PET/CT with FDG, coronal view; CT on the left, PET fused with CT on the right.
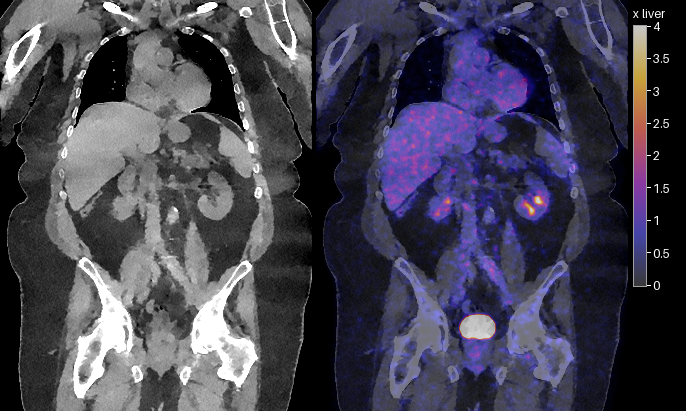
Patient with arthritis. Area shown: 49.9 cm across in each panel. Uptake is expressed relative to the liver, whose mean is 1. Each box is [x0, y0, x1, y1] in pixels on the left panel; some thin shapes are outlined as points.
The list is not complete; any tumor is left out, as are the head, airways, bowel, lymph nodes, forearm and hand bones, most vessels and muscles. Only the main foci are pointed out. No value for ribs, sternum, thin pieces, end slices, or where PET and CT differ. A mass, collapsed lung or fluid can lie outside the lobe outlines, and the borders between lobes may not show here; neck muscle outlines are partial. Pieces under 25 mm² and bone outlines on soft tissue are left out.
The plane lies in the middle of the trunk.
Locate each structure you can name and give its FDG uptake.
[{"structure": "urinary bladder", "location": "[151, 319, 171, 329]", "uptake": "peak above 4 times the liver's mean, the top of the scale"}, {"structure": "left kidney", "location": "[197, 171, 233, 219]", "uptake": "mean uptake 1.4 times the liver's"}, {"structure": "right kidney", "location": "[112, 195, 131, 220]", "uptake": "mean uptake 1.2 times the liver's"}, {"structure": "liver", "location": "[65, 101, 164, 209] and [168, 115, 181, 123]", "uptake": "here 1.0 times the whole liver's mean"}, {"structure": "left lower lobe", "location": "outline 207,105 213,109 221,109 238,115 242,120 242,126 236,123 234,119 218,111 193,110"}, {"structure": "right lower lobe", "location": "[76, 111, 81, 119]"}, {"structure": "right middle lobe", "location": "[79, 71, 125, 111]", "uptake": "mean uptake 0.2 times the liver's"}, {"structure": "left upper lobe", "location": "[179, 34, 237, 114]", "uptake": "mean uptake 0.2 times the liver's"}, {"structure": "right upper lobe", "location": "[84, 34, 125, 75]", "uptake": "mean uptake 0.1 times the liver's"}, {"structure": "pancreas", "location": "[138, 161, 156, 190] and [175, 149, 211, 166]", "uptake": "mean uptake 0.5 times the liver's"}, {"structure": "spleen", "location": "[218, 126, 251, 176]", "uptake": "mean uptake 0.5 times the liver's"}, {"structure": "stomach", "location": "[168, 120, 190, 141]", "uptake": "mean uptake 0.8 times the liver's"}, {"structure": "left thyroid lobe", "location": "[154, 11, 157, 15]"}, {"structure": "right thyroid lobe", "location": "[149, 11, 153, 15]"}, {"structure": "myocardium", "location": "outline 183,62 191,62 203,69 211,87 210,98 207,103 192,110 179,109 172,103 173,99 181,104 191,104 204,94 204,82 196,71 190,69 175,71 175,67", "uptake": "mean uptake 1.0 times the liver's"}, {"structure": "left atrium", "location": "[169, 89, 173, 94]"}, {"structure": "right atrium", "location": "[126, 72, 165, 106]", "uptake": "mean uptake 0.8 times the liver's"}, {"structure": "left ventricle", "location": "[164, 70, 203, 103]", "uptake": "mean uptake 1.0 times the liver's"}, {"structure": "aorta", "location": "[133, 35, 164, 84] and [168, 206, 178, 221]", "uptake": "mean uptake 0.8 times the liver's"}, {"structure": "right iliac artery", "location": "[140, 276, 147, 284]"}, {"structure": "left iliac vein", "location": "outline 158,242 161,242 167,258 170,257 176,261 181,267 182,273 187,277 191,304 188,304 185,299 183,285 171,274 169,262 157,253 155,247", "uptake": "mean uptake 1.1 times the liver's"}, {"structure": "right iliac vein", "location": "[143, 239, 156, 278] and [136, 285, 147, 303]", "uptake": "mean uptake 0.7 times the liver's"}, {"structure": "inferior vena cava", "location": "[145, 184, 159, 236] and [147, 106, 157, 113]", "uptake": "mean uptake 0.6 times the liver's"}, {"structure": "portal and splenic vein", "location": "[122, 145, 143, 160] and [172, 157, 182, 165]", "uptake": "mean uptake 0.7 times the liver's"}, {"structure": "pulmonary artery", "location": "[155, 47, 171, 64]", "uptake": "mean uptake 0.9 times the liver's"}, {"structure": "left gluteus medius", "location": "[238, 274, 253, 331]", "uptake": "mean uptake 0.2 times the liver's"}, {"structure": "right gluteus medius", "location": "[65, 281, 87, 334]", "uptake": "mean uptake 0.2 times the liver's"}, {"structure": "left gluteus minimus", "location": "[225, 286, 239, 331]", "uptake": "mean uptake 0.2 times the liver's"}, {"structure": "right gluteus minimus", "location": "[82, 272, 99, 329]", "uptake": "mean uptake 0.2 times the liver's"}, {"structure": "left iliopsoas", "location": "[185, 239, 236, 306]", "uptake": "mean uptake 0.2 times the liver's"}, {"structure": "right iliopsoas", "location": "[96, 246, 145, 305]", "uptake": "mean uptake 0.2 times the liver's"}, {"structure": "left ilium and acetabulum", "location": "outline 244,259 251,264 251,268 235,281 235,284 225,297 223,308 221,309 224,325 220,328 210,325 199,333 198,338 201,343 209,349 205,353 201,351 194,353 191,344 196,315 208,301 224,288 226,282 234,273 236,266", "uptake": "mean uptake 0.4 times the liver's"}, {"structure": "left inferior pubic (ischiopubic) ramus and ischium", "location": "[180, 365, 190, 384]", "uptake": "mean uptake 0.3 times the liver's"}, {"structure": "right ilium and acetabulum", "location": "outline 82,256 86,256 92,262 109,294 126,311 131,326 131,346 128,351 125,348 120,351 117,350 127,340 127,337 121,333 119,327 112,323 103,324 99,319 103,308 102,302 93,277 79,265 79,259", "uptake": "mean uptake 0.4 times the liver's"}, {"structure": "right ischium", "location": "[132, 365, 141, 381]", "uptake": "mean uptake 0.4 times the liver's"}, {"structure": "left clavicle", "location": "[198, 0, 216, 11]"}, {"structure": "right clavicle", "location": "[103, 0, 120, 11] and [127, 15, 131, 18]", "uptake": "mean uptake 0.1 times the liver's"}, {"structure": "left femur", "location": "[199, 322, 256, 385]", "uptake": "mean uptake 0.3 times the liver's"}, {"structure": "right femur", "location": "[73, 320, 125, 396]", "uptake": "mean uptake 0.2 times the liver's"}, {"structure": "left humerus", "location": "[264, 0, 295, 58]", "uptake": "mean uptake 0.3 times the liver's"}, {"structure": "right humerus", "location": "[5, 21, 40, 78]", "uptake": "mean uptake 0.3 times the liver's"}, {"structure": "left scapula", "location": "[239, 5, 251, 15]"}, {"structure": "right ribs", "location": "[116, 27, 126, 35] and [100, 37, 107, 44] and [85, 52, 93, 60] and [77, 70, 85, 78] and [76, 87, 79, 98] and [72, 107, 76, 118] and [66, 126, 72, 136] and [62, 149, 65, 156] and [59, 170, 62, 176] and [59, 191, 65, 196]"}, {"structure": "left ribs", "location": "[185, 27, 193, 34] and [204, 35, 212, 40] and [220, 47, 227, 55] and [228, 65, 234, 71] and [233, 84, 239, 93] and [238, 101, 243, 110] and [242, 119, 248, 129] and [247, 141, 252, 151] and [253, 164, 258, 171] and [254, 187, 260, 196]"}]
Increased uptake in or close to the urinary bladder lies at [143, 315, 178, 339]; peak above 4 times the liver's mean, the top of the scale. Increased uptake in or close to the left kidney lies at [208, 201, 218, 215] and [218, 196, 227, 204]; brightest of these: peak above 4 times the liver's mean, the top of the scale. Increased uptake in or close to the right kidney lies at [129, 199, 133, 203]; peak uptake 3.1 times the liver's mean. The bladder's uptake reaches beyond its CT outline.